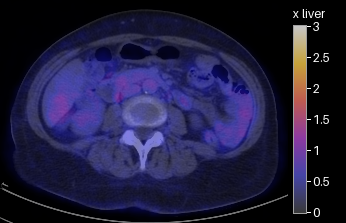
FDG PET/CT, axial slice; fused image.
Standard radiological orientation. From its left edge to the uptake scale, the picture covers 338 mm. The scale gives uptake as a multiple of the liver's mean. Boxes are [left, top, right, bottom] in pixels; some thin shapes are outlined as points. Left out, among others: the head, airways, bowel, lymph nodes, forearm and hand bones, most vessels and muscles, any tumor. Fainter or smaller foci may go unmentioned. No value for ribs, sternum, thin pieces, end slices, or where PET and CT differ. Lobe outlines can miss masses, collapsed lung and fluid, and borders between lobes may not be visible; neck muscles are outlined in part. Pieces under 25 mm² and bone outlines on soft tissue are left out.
Abdomen.
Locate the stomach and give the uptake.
At [117, 43, 178, 63]; mean uptake 0.2 times the liver's.
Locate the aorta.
At [143, 79, 157, 92].
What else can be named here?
Left deep back muscles: [149, 143, 193, 178]; mean uptake 0.3 times the liver's
Right deep back muscles: [89, 143, 137, 176]; mean uptake 0.3 times the liver's
Liver: [42, 59, 84, 126]
Right kidney: [71, 104, 105, 135]
Inferior vena cava: [122, 84, 139, 96]
Left kidney: [190, 115, 200, 126]
Left psoas: [169, 107, 184, 134]; mean uptake 0.4 times the liver's
Vertebrae (parts of two levels): outline 140,98 151,99 157,104 165,112 165,119 157,125 128,123 123,116 124,112 139,121 153,121 159,117 159,108 154,103 138,101 and [120, 131, 132, 142] and [155, 132, 163, 140] and outline 131,135 143,146 155,136 160,141 146,153 143,168 141,168 137,149 125,142 125,139
Right psoas: [103, 104, 120, 129]; mean uptake 0.3 times the liver's